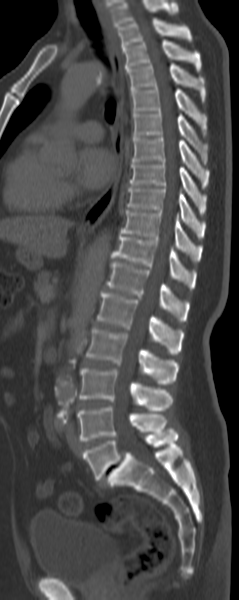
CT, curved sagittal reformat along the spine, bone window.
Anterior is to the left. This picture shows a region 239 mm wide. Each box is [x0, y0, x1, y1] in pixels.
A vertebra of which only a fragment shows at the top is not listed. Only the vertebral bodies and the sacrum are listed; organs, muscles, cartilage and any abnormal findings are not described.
Vertebral levels from the top down:
- T1: [112, 6, 130, 23]
- T2: [119, 24, 140, 44]
- T3: [126, 45, 147, 65]
- T4: [129, 66, 155, 88]
- T5: [134, 90, 160, 110]
- T6: [134, 114, 161, 134]
- T7: [134, 139, 164, 161]
- T8: [134, 165, 164, 185]
- T9: [131, 189, 164, 209]
- T10: [126, 213, 160, 236]
- T11: [118, 237, 156, 263]
- T12: [109, 264, 147, 293]
- L1: [100, 294, 136, 326]
- L2: [89, 330, 127, 361]
- L3: [81, 369, 116, 398]
- L4: [78, 408, 113, 440]
- L5: [84, 441, 119, 474]
- Sacrum and coccyx: [108, 444, 202, 578]